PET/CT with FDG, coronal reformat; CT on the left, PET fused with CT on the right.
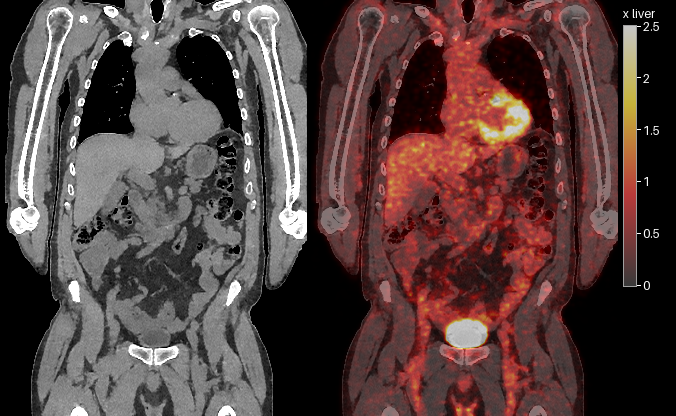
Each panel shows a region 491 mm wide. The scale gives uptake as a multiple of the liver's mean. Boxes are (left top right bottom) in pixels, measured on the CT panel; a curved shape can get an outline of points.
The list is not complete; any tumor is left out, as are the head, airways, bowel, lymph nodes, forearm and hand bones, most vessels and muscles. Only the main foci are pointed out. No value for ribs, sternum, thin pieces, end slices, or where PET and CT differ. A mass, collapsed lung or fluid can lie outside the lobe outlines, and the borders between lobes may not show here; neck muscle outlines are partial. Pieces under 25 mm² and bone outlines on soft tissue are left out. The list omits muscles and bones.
The plane lies in the middle of the trunk.
Urinary bladder (138 325 169 346): peak over 2.5 x liver, where the scale ends. Gallbladder (102 181 124 209): mean uptake 0.4 times the liver's. Liver (73 132 164 225) and (170 144 188 155): mean uptake on this slice 1.0 times the whole liver's mean. Right lower lobe: (106 129 122 131). Right middle lobe (78 92 133 139): mean uptake 0.2 times the liver's. Left upper lobe (177 32 242 131): mean uptake 0.2 times the liver's. Right upper lobe (85 39 134 98): mean uptake 0.2 times the liver's. Pancreas (137 196 162 223) and (185 176 200 191): mean uptake 0.6 times the liver's. Stomach (186 144 216 176): mean uptake 0.5 times the liver's. The left thyroid lobe is at (164 2 169 18). Right thyroid lobe: (142 1 153 24). The myocardium is at outline 192,97 202,97 210,100 219,112 220,125 210,138 197,141 181,141 172,138 167,128 166,120 180,135 200,135 207,131 213,123 213,114 208,105 204,103 181,104, mean uptake 1.9 times the liver's. Right atrium, (129 97 165 136), mean uptake 0.9 times the liver's. The left ventricle is at (165 104 212 134), mean uptake 1.5 times the liver's. The aorta is at (137 46 169 109) and (157 240 163 243), mean uptake 0.8 times the liver's. The left external iliac or femoral artery is at (190 320 198 329). Right iliac artery at (106 307 113 324). The right common iliac artery is at (138 246 152 256). Left external iliac or femoral vein, (186 327 197 363), mean uptake 0.8 times the liver's. Right external iliac or femoral vein (110 319 118 344): mean uptake 0.9 times the liver's. The inferior vena cava is at (133 130 152 145), mean uptake 1.0 times the liver's. Portal and splenic vein, (126 170 152 186) and (178 185 186 193), mean uptake 0.7 times the liver's. The pulmonary artery is at (159 67 180 89), mean uptake 0.7 times the liver's.